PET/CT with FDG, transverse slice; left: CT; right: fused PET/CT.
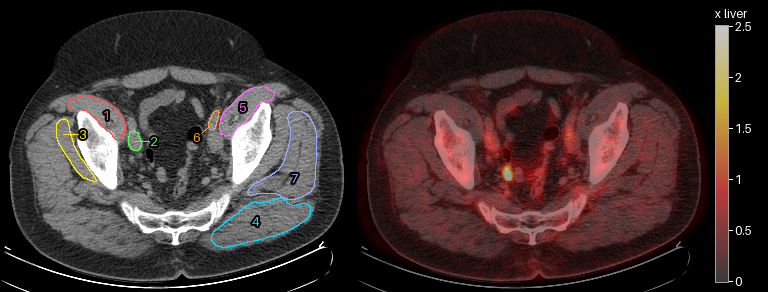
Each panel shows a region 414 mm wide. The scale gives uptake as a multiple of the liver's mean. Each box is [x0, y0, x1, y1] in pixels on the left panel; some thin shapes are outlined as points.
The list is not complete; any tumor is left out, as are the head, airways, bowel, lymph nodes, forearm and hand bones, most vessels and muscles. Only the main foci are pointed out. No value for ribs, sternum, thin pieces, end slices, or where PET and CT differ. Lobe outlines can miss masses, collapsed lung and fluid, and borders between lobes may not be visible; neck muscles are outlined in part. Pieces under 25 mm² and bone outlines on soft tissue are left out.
Pelvic level.
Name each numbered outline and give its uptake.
1: right iliopsoas, mean uptake 0.3 times the liver's
2: right external iliac vein
3: right gluteus minimus, mean uptake 0.3 times the liver's
4: left gluteus maximus, mean uptake 0.3 times the liver's
5: left iliopsoas, mean uptake 0.3 times the liver's
6: left external iliac artery
7: left gluteus medius, mean uptake 0.3 times the liver's
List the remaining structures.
Right external iliac artery: [128, 117, 135, 130]
Left external iliac vein: [207, 129, 221, 151]
Left deep back muscles: [187, 233, 195, 238]
Right deep back muscles: [156, 232, 167, 239]
Right gluteus maximus: [45, 205, 141, 254]; mean uptake 0.3 times the liver's
Right gluteus medius: [29, 128, 78, 205]; mean uptake 0.3 times the liver's
Left gluteus minimus: outline 278,106 287,111 284,144 275,162 264,172 258,173 257,170 273,142 275,110; mean uptake 0.3 times the liver's
Left ilium: [232, 103, 270, 183] and [216, 194, 229, 216]; mean uptake 0.6 times the liver's
Right ilium: [77, 111, 116, 188] and [122, 203, 132, 215]; mean uptake 0.6 times the liver's
Sacrum: [134, 202, 216, 244]; mean uptake 0.5 times the liver's